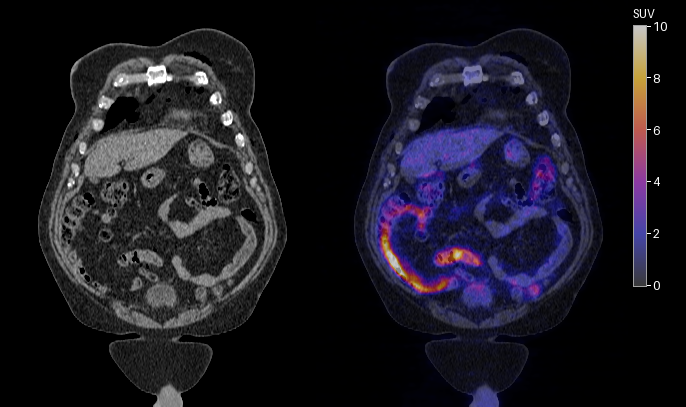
[18F]FDG PET/CT, coronal view; CT on the left, PET fused with CT on the right.
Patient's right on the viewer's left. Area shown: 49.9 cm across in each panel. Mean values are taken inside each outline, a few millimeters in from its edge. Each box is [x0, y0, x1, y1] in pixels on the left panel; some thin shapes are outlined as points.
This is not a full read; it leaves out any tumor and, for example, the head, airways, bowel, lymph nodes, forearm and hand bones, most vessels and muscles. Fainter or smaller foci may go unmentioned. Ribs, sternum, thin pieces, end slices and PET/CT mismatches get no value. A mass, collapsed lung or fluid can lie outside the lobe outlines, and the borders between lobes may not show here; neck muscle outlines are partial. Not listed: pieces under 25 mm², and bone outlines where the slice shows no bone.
The plane lies in the front part of the trunk.
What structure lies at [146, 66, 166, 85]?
Sternum.
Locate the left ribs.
At [197, 73, 207, 83] and [210, 92, 220, 102] and [223, 111, 231, 123] and [235, 133, 243, 140].
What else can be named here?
Middle lobe of the right lung: [103, 99, 137, 130] and [146, 99, 150, 102]
Gallbladder: [89, 176, 97, 183]
Liver: [83, 129, 187, 177]; mean SUV 1.9
Stomach with its contents: [188, 141, 213, 166] and [141, 167, 164, 187]; mean SUV 1.6, below the liver
There is increased uptake outside the named organs at [63, 221, 134, 292], [71, 204, 112, 218], [102, 221, 107, 228], [215, 285, 221, 292] and [221, 171, 227, 177] (brightest of these: peak above the display maximum of SUV 10). Uptake is also increased at [119, 248, 165, 265] (peak above the display maximum of SUV 10).